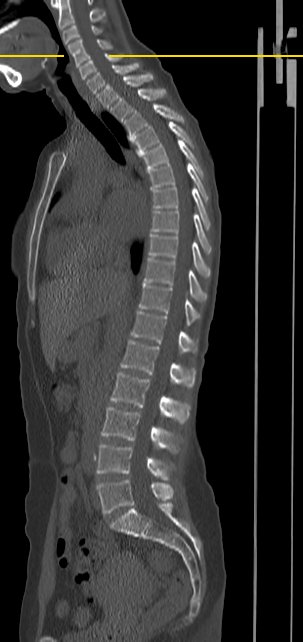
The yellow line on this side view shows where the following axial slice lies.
The line crosses the C5 vertebral body.
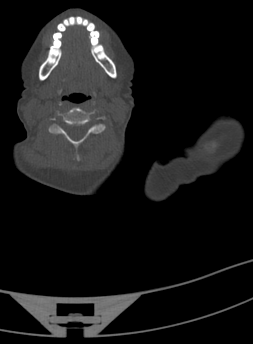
Axial CT, bone window.
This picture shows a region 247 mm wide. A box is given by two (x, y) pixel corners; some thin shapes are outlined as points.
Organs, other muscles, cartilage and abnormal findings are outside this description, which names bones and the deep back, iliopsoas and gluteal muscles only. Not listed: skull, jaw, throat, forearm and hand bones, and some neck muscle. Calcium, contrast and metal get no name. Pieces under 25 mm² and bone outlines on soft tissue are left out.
The C5 vertebra is at (50, 108)-(95, 125) and (94, 124)-(104, 133). Part of C6: outline (53, 124) (66, 132) (67, 136) (73, 141) (81, 140) (93, 126) (99, 125) (76, 148) (79, 158) (77, 160) (74, 157) (76, 148) (73, 144) (61, 133) (51, 133) (50, 126). The right paraspinal muscles (part) are at (51, 152)-(62, 160).